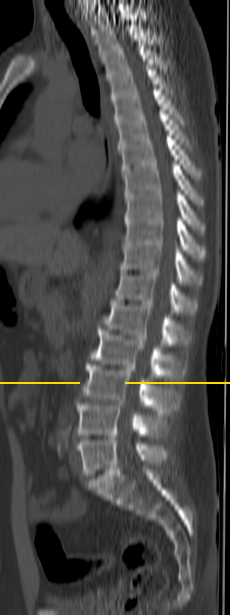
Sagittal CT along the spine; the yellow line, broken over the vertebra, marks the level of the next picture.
The line runs through the body of L3.
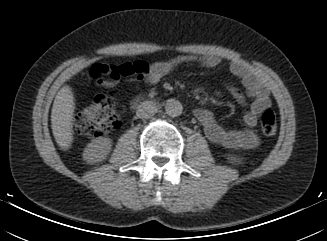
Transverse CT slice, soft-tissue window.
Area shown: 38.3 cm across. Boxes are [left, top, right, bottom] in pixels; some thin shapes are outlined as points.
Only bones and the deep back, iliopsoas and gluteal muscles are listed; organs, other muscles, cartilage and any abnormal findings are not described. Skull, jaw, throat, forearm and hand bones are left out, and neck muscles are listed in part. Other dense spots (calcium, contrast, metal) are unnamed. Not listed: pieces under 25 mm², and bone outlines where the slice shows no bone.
Structures:
Part of L2: [165, 171, 172, 180] and [148, 171, 155, 178]
L3 vertebra: [120, 121, 199, 182]
Left deep back muscles: [165, 176, 222, 211]
Right deep back muscles: [94, 173, 153, 208]
Left psoas: [186, 130, 210, 166]
Right psoas: [112, 129, 136, 163]